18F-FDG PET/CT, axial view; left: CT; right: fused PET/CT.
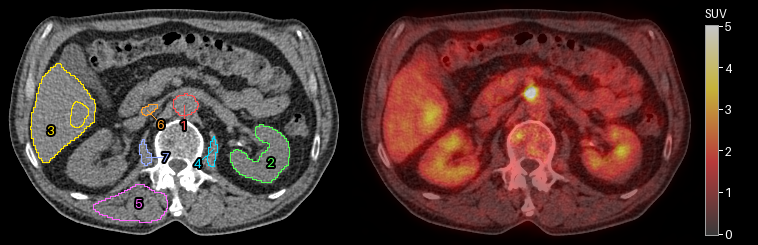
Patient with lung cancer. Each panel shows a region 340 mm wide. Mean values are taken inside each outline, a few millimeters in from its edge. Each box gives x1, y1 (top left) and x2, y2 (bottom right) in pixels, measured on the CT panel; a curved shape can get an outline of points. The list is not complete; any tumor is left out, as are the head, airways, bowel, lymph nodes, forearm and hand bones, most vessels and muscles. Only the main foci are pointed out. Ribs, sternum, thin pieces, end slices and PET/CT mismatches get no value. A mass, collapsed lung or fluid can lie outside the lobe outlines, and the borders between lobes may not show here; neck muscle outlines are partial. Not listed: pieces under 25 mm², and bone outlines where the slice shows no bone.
The slice passes through the abdomen.
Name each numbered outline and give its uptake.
1: aorta, SUVmean 1.7
2: left kidney, SUVmean 2.0
3: liver, SUVmean 2.0
4: left psoas
5: right deep back muscles, SUVmean 0.7
6: inferior vena cava
7: right psoas
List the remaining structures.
Gallbladder: x1=59 y1=44 x2=103 y2=94; SUVmean 1.4
Right kidney: x1=67 y1=129 x2=127 y2=186; SUVmean 2.4
Pancreas: outline 167,67 186,67 202,75 214,76 221,92 216,92 217,86 213,88 201,78 175,74 158,94 138,102 138,96 130,92 133,87; SUVmean 1.7
Left deep back muscles: x1=185 y1=184 x2=260 y2=223; SUVmean 0.7
Vertebrae (parts of two levels): x1=142 y1=121 x2=215 y2=191 and x1=162 y1=175 x2=172 y2=188 and x1=181 y1=176 x2=191 y2=189 and x1=170 y1=196 x2=181 y2=214; SUVmean 1.8
Right ribs: x1=25 y1=143 x2=37 y2=166 and x1=71 y1=193 x2=86 y2=199
Left ribs: x1=312 y1=135 x2=318 y2=157 and x1=269 y1=189 x2=284 y2=197
There is increased uptake at x1=173 y1=87 x2=183 y2=98 (peak above SUV 5, the top of the scale).